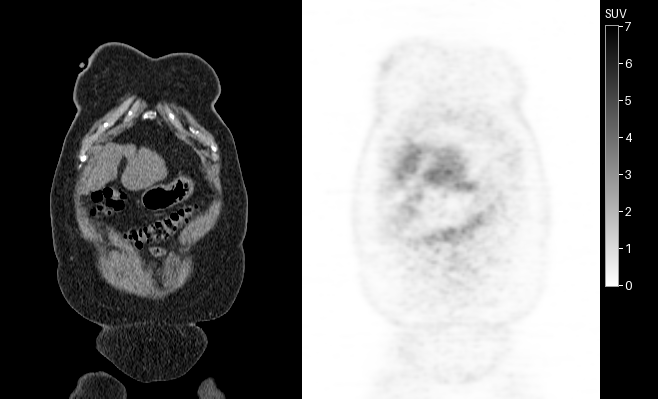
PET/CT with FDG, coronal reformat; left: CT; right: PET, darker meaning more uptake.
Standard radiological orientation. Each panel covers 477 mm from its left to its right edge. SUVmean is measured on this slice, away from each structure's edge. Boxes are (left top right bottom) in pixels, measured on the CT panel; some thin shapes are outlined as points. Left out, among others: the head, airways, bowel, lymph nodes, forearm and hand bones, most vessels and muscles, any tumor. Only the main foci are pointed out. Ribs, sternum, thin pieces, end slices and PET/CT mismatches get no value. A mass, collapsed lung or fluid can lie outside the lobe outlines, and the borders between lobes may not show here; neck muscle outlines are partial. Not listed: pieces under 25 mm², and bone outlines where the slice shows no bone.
The plane lies in the front part of the trunk.
Outlined structures:
- Liver: (81 142 166 192); SUVmean 2.5
- Stomach: (140 178 192 211); SUVmean 1.0